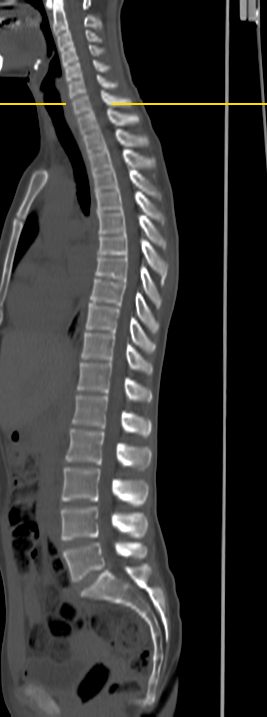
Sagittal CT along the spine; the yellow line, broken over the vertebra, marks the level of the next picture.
The line crosses the C7 vertebral body.
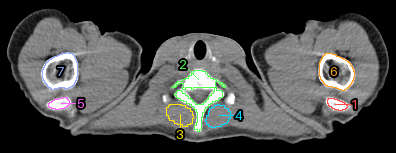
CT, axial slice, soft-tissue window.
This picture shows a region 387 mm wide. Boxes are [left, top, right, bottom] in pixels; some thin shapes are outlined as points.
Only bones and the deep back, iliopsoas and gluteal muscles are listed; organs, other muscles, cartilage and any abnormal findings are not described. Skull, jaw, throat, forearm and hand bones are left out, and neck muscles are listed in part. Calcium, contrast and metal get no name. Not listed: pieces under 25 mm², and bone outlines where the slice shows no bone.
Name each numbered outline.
1: left scapula
2: C7 vertebra
3: right deep back muscles (part)
4: left deep back muscles (part)
5: right scapula
6: left humerus
7: right humerus
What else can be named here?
Part of T1: [226, 95, 233, 103]